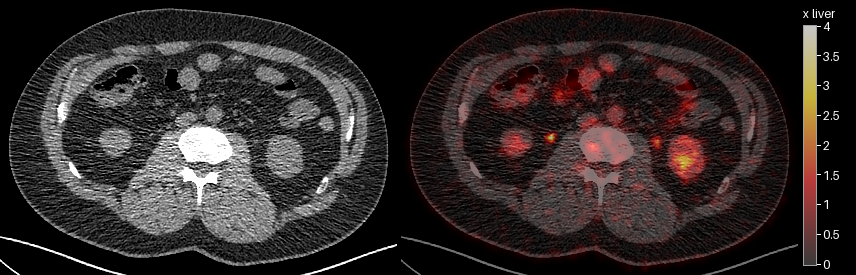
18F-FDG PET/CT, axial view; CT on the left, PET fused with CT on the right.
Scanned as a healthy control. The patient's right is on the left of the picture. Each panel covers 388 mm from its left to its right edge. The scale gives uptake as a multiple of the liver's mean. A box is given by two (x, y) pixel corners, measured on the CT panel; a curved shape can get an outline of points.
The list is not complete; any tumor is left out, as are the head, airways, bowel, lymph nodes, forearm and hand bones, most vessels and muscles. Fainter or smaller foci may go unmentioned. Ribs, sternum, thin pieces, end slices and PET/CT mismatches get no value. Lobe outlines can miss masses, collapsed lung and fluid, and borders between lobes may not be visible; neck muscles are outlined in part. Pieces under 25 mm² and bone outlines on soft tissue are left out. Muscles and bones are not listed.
Abdomen.
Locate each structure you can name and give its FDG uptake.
Structures:
Left kidney: (266, 135)-(304, 179); mean uptake 1.5 times the liver's
Right kidney: (98, 127)-(132, 157)
Aorta: (205, 106)-(222, 123); mean uptake 0.7 times the liver's
Inferior vena cava: (174, 112)-(195, 126)
Increased uptake in or close to the left kidney lies at (275, 155)-(291, 169); peak uptake 2.8 times the liver's mean.
There is also increased uptake at (146, 134)-(152, 140) (peak over 4 x liver, where the scale ends).